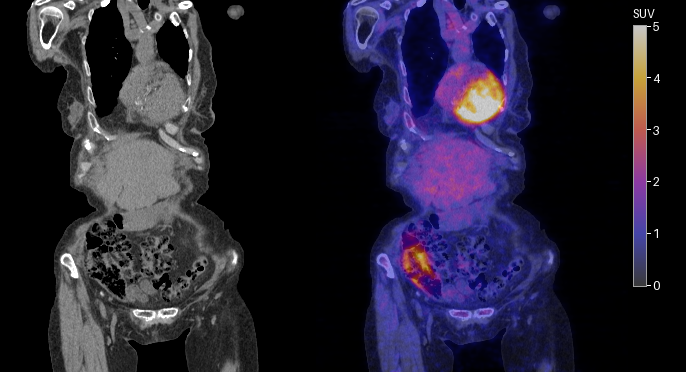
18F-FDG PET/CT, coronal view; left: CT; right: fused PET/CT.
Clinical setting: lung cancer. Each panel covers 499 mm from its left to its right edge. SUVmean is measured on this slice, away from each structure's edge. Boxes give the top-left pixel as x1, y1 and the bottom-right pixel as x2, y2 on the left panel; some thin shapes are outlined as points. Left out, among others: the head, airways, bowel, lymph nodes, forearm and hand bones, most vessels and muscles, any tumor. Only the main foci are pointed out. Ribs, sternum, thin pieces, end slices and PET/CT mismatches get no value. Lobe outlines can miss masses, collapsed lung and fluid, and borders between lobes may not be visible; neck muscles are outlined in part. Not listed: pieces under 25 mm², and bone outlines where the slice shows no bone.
The plane lies in the front part of the trunk.
Outlined structures:
- Liver: x1=96 y1=135 x2=177 y2=207; mean SUV 1.9
- Middle lobe of the right lung: x1=93 y1=78 x2=123 y2=115; mean SUV 0.6, well below the liver
- Upper lobe of the left lung: x1=157 y1=22 x2=187 y2=75; mean SUV 0.5, well below the liver
- Upper lobe of the right lung: x1=86 y1=0 x2=130 y2=83; mean SUV 0.4, well below the liver
- Left lobe of the thyroid: x1=150 y1=0 x2=153 y2=3
- Right atrium: x1=121 y1=71 x2=143 y2=105; mean SUV 1.8, similar to the liver
- Right ventricle: x1=143 y1=72 x2=181 y2=117; mean SUV 4.8, well above the liver
- Aorta: x1=136 y1=31 x2=152 y2=62; mean SUV 1.4, below the liver
- Right external iliac or femoral artery: x1=99 y1=304 x2=104 y2=315
- Right iliopsoas muscle: x1=80 y1=279 x2=87 y2=302
- Left pubic bone near the pubic tubercle: x1=158 y1=308 x2=176 y2=318; mean SUV 1.4
- Left iliac bone: x1=232 y1=256 x2=235 y2=262
- Right iliac bone: x1=61 y1=253 x2=76 y2=277; mean SUV 1.3
- Right pubic bone near the pubic tubercle: x1=133 y1=309 x2=154 y2=320; mean SUV 1.4
- Left clavicle: x1=178 y1=1 x2=190 y2=9 and x1=155 y1=14 x2=160 y2=19
- Right humerus: x1=39 y1=4 x2=62 y2=48; mean SUV 0.4
- Right scapula: x1=63 y1=0 x2=73 y2=8 and x1=35 y1=0 x2=50 y2=6
- Right ribs: x1=100 y1=0 x2=109 y2=6 and x1=89 y1=9 x2=93 y2=20 and x1=82 y1=36 x2=85 y2=43 and x1=84 y1=61 x2=90 y2=75 and x1=88 y1=87 x2=95 y2=103 and x1=88 y1=112 x2=97 y2=130
- Left ribs: x1=169 y1=13 x2=179 y2=25 and x1=183 y1=29 x2=187 y2=37 and x1=188 y1=49 x2=190 y2=60 and x1=186 y1=76 x2=189 y2=85 and x1=183 y1=98 x2=189 y2=108
There is increased uptake outside the named organs at x1=100 y1=253 x2=106 y2=258 (SUV up to 4.4 here).